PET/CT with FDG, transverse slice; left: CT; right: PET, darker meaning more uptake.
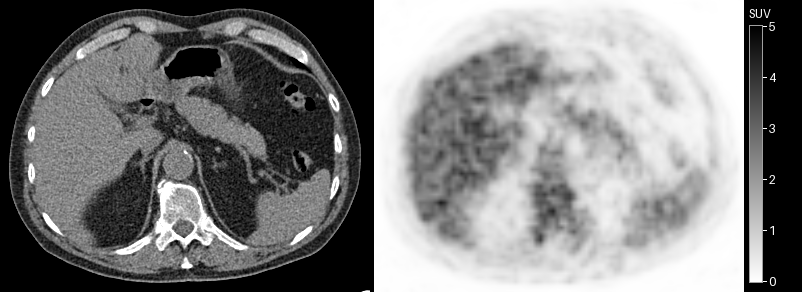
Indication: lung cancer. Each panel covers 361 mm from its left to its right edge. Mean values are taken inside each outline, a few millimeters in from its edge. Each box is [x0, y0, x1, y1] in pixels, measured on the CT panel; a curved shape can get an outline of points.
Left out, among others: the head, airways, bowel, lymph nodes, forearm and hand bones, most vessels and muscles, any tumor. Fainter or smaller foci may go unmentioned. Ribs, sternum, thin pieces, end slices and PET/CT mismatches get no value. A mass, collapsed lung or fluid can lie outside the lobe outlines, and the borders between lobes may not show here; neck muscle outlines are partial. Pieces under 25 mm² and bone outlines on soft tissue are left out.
The slice passes through the abdomen.
Left adrenal gland: [211, 157, 222, 168]. Right adrenal gland at [136, 155, 150, 173]. Gallbladder at [108, 103, 122, 111]. Liver, [34, 38, 161, 242], SUVmean 2.8. The pancreas is at [176, 97, 266, 157], SUVmean 2.0. Spleen, [250, 169, 330, 244], SUVmean 2.0. Stomach, [145, 44, 236, 102], SUVmean 1.5. Aorta, [162, 148, 193, 179], SUVmean 2.1. Inferior vena cava, [140, 131, 162, 154], SUVmean 1.2. Portal and splenic vein at [136, 115, 155, 125] and [259, 169, 286, 190]. The left deep back muscles are at [191, 243, 250, 267], SUVmean 0.8. The right deep back muscles are at [119, 246, 179, 268], SUVmean 1.0. Vertebrae (parts of two levels), [156, 181, 213, 250] and [182, 258, 190, 267], SUVmean 3.0. Right ribs: [42, 77, 53, 94] and [28, 126, 33, 140] and [28, 163, 33, 180] and [42, 212, 59, 233] and [155, 222, 160, 233] and [114, 236, 151, 253]. Left ribs at [298, 53, 306, 62] and [330, 94, 338, 110] and [334, 134, 341, 151] and [331, 177, 338, 197] and outline 208,218 219,231 240,245 247,246 247,248 236,248 208,231 205,226 and [291, 226, 312, 244].